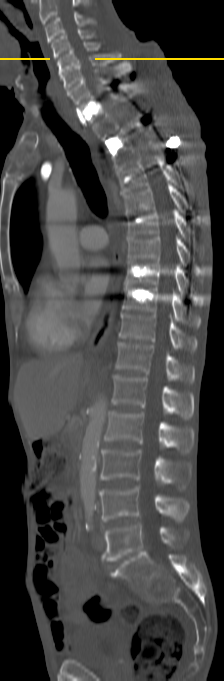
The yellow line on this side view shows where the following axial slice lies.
The slice is at C5.
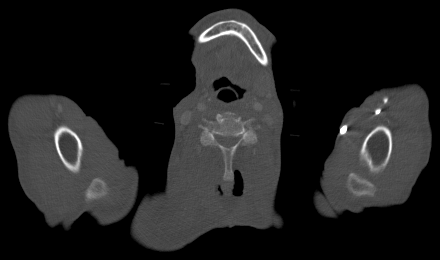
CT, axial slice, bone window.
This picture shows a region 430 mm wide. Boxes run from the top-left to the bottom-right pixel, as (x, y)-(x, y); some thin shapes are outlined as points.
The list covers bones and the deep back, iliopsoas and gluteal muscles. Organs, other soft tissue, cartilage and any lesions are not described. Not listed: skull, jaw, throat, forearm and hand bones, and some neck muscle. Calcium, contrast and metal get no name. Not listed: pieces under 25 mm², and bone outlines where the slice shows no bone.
| Structure | Location |
|---|---|
| C5 vertebra | (198, 114)-(259, 144) |
| part of C6 | outline (206, 131) (213, 134) (218, 145) (226, 148) (234, 147) (240, 139) (231, 159) (233, 171) (231, 180) (224, 180) (223, 151) (217, 144) (207, 140) (204, 135) and (246, 131)-(254, 136) |
| left humerus | (360, 123)-(392, 173) |
| right humerus | (53, 123)-(82, 172) |
| left scapula | (348, 172)-(375, 195) |
| right scapula | (86, 178)-(107, 200) |
| left deep back muscles (part) | (245, 168)-(253, 180) |
| right deep back muscles (part) | (201, 164)-(213, 179) |